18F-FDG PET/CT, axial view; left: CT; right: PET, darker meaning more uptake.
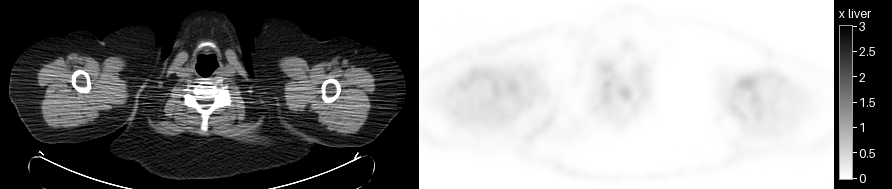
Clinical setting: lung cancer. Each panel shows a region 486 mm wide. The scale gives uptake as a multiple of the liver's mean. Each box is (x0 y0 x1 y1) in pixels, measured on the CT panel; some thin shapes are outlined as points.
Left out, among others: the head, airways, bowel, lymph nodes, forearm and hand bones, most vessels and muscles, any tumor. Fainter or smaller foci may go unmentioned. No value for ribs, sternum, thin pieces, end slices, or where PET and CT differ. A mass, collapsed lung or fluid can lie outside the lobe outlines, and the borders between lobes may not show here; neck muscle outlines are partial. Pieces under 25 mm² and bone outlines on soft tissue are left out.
The slice passes through the middle of the neck.
The left deep back muscles (part) are at (210 112 229 130), mean uptake 0.1 times the liver's. Right deep back muscles (part), (178 112 196 127), mean uptake 0.2 times the liver's. The left humerus is at (322 79 340 103), mean uptake 0.5 times the liver's. Right humerus, (72 70 90 93), mean uptake 0.4 times the liver's. Cervical vertebrae (parts of two levels) (184 80 227 97) and outline 225,91 230,103 216,107 208,115 206,128 202,129 202,114 195,107 187,105 184,96 189,94 202,110 207,110 213,105 216,97: mean uptake 0.5 times the liver's.